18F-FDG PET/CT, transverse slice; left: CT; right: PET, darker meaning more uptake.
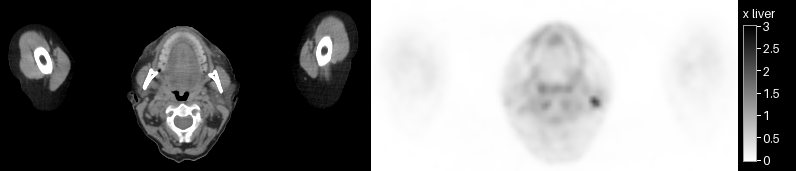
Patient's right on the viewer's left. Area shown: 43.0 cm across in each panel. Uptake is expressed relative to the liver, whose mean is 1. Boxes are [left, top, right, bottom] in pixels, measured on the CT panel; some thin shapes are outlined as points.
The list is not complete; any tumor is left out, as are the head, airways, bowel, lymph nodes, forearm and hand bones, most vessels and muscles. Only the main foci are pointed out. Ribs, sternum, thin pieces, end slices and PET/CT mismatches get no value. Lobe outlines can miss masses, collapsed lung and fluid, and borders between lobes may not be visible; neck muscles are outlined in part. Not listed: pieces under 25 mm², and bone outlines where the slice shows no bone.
Level of the upper cervical spine.
Left humerus, [316, 36, 331, 64], mean uptake 0.2 times the liver's. The right humerus is at [35, 47, 51, 73], mean uptake 0.2 times the liver's. Cervical vertebra at [166, 104, 200, 141].
Focal uptake at the level of the upper neck, far left of the midline, at [220, 97, 228, 105]: peak uptake 2.3 times the liver's mean.